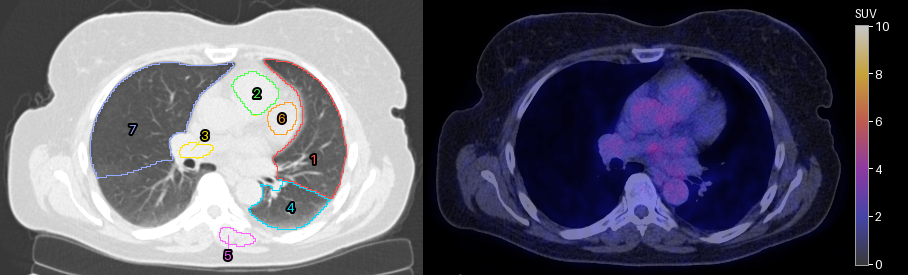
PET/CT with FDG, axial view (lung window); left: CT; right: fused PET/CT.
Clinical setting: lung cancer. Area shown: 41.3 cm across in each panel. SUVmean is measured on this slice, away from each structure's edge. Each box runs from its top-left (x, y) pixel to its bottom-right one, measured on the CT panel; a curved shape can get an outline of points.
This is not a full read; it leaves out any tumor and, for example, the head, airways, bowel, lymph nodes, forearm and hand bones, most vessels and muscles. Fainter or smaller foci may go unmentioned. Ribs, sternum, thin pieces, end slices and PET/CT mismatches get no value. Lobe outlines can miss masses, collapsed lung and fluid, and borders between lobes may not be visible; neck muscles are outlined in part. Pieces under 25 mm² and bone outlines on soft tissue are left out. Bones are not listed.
Chest.
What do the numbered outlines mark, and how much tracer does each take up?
1: left upper lobe, SUVmean about 0.6
2: right ventricle, SUVmean about 2.3
3: pulmonary artery, SUVmean about 2.6
4: left lower lobe, SUVmean about 1.1
5: left deep back muscles, SUVmean about 0.9
6: myocardium
7: right upper lobe, SUVmean about 0.6
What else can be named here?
Right lower lobe: (97, 159) to (215, 227); SUVmean about 0.9
Left atrium: (227, 139) to (259, 158)
Aorta: (200, 98) to (241, 129) and (236, 179) to (261, 204); SUVmean about 2.9
Right deep back muscles: (176, 225) to (210, 244); SUVmean about 1.1